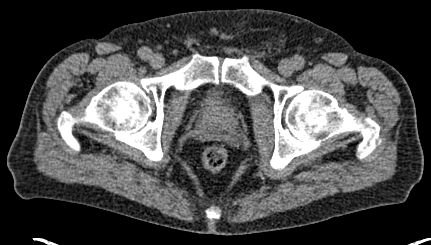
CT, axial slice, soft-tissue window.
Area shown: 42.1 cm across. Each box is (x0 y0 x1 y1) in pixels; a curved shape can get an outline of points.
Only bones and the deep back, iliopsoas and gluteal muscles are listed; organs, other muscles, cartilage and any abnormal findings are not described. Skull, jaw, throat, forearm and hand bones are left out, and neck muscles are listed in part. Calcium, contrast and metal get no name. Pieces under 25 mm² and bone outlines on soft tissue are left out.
Pelvic level.
Left acetabulum, ischium and pubic bone at outline 242,58 246,58 250,67 265,81 302,88 284,101 281,121 288,130 290,128 302,138 318,144 306,154 294,157 282,169 271,166 276,135 274,93 270,85 263,84 259,92 248,95 222,81 223,61. The right acetabulum, ischium and pubic bone are at outline 194,55 218,61 216,81 207,81 192,89 171,87 164,93 159,135 162,157 158,161 148,160 116,135 136,130 156,117 153,91 146,90 140,81 169,75 189,64. Coccyx or lowest sacrum at (207 207 219 218). The left femur is at (286 89 380 158). Right femur: (57 81 150 150). Left gluteus maximus: outline 384,153 392,155 393,166 390,174 381,180 342,189 249,220 240,220 234,215 240,199 257,190 319,168 367,161. Right gluteus maximus: outline 46,144 70,155 101,156 130,165 181,193 189,202 189,217 167,214 99,184 53,177 40,166 40,151. Right gluteus medius: (43 96 61 134). The left iliopsoas is at (302 64 346 100). The right iliopsoas is at (103 55 135 74).